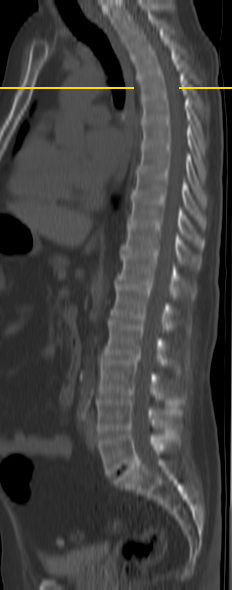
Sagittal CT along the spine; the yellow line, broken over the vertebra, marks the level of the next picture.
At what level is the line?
Level: T5.
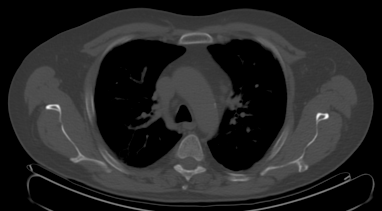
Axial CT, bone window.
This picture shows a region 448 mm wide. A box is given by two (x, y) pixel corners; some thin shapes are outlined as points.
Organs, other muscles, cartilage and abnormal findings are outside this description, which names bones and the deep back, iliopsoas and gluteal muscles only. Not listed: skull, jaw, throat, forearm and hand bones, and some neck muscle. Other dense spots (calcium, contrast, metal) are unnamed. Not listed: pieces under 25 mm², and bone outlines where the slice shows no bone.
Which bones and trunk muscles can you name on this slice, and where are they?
Structures:
T5: (177, 135)-(202, 160) and (174, 165)-(205, 179)
Left rib 3: (260, 39)-(283, 66)
Left rib 4: (268, 131)-(286, 159)
Left rib 5: (228, 173)-(247, 180)
Right rib 3: (103, 38)-(126, 55)
Right rib 4: (86, 93)-(93, 122)
Right rib 5: (102, 150)-(127, 173)
Sternum: (179, 32)-(213, 44)
Left scapula: outline (319, 112) (327, 113) (328, 117) (317, 124) (317, 134) (304, 151) (303, 159) (308, 167) (300, 171) (296, 163) (290, 163) (271, 168) (262, 174) (261, 172) (269, 165) (287, 163) (303, 152) (315, 135) (315, 117)
Right scapula: outline (48, 104) (60, 106) (63, 128) (79, 151) (87, 157) (105, 161) (111, 168) (110, 171) (91, 160) (83, 159) (74, 162) (70, 159) (76, 154) (76, 149) (62, 131) (59, 113) (46, 108)
Left paraspinal muscles: (192, 174)-(217, 189)
Right paraspinal muscles: (154, 171)-(181, 186)